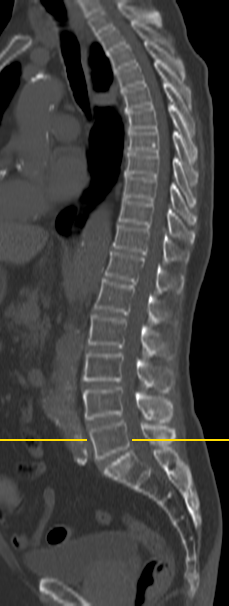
The yellow line on this side view shows where the following axial slice lies.
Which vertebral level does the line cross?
The line runs through the body of L5.
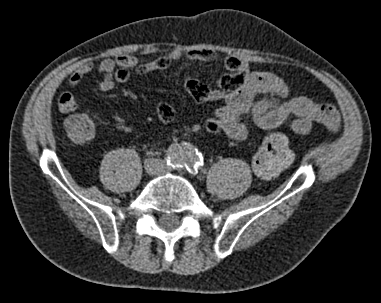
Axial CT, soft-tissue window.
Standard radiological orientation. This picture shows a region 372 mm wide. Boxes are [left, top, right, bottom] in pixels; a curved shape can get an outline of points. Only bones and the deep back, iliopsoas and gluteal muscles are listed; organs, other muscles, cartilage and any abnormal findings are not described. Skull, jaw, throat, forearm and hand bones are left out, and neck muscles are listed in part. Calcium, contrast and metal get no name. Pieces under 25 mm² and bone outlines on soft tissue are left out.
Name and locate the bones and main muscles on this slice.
On this slice:
L5 vertebra: [130, 175, 210, 216] and outline 147,220 152,220 167,234 186,221 194,229 195,236 179,237 172,244 174,257 168,259 165,256 167,247 160,237 139,233
Left ilium: outline 305,163 311,164 314,172 311,185 251,220 238,235 230,253 224,257 216,256 216,238 221,234 228,215 263,206 277,197
Right ilium: outline 44,149 53,150 64,177 74,189 88,200 110,207 118,235 114,253 108,253 102,245 101,232 87,210 41,168 39,158
Sacrum: [213, 215, 220, 228] and [119, 210, 123, 219]
Left deep back muscles: [176, 240, 212, 273]
Right deep back muscles: [121, 232, 161, 271]
Left gluteus medius: outline 296,193 301,195 300,206 286,222 252,246 241,248 238,245 251,224
Right gluteus medius: outline 50,181 89,215 97,232 95,239 85,236 54,199 48,188
Left psoas: [205, 160, 249, 197]
Left iliacus: [231, 195, 267, 209]
Right psoas: [101, 149, 140, 191]
Right iliacus: [74, 184, 106, 200]